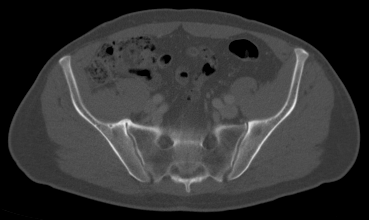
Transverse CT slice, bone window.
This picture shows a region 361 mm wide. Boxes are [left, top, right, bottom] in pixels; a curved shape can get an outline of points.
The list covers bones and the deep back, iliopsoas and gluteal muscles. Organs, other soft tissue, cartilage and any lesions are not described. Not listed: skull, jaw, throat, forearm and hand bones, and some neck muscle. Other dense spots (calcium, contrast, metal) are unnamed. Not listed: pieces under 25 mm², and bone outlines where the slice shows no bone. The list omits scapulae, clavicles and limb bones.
Pelvis.
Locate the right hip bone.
Outline 65,55 70,56 70,68 81,99 90,111 105,121 124,118 127,121 127,135 133,148 137,149 146,173 143,182 131,176 101,132 74,108 59,63.
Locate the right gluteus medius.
Outline 48,84 55,90 61,111 73,123 103,141 115,155 115,162 102,162 81,149 56,142 48,134 42,112 42,92.
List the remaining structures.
Right iliopsoas: [77, 73, 149, 119]
Left gluteus maximus: [238, 150, 318, 189]
Right gluteus minimus: outline 57,73 61,73 70,105 84,123 77,122 62,109 56,88
Left gluteus minimus: outline 305,63 312,64 315,70 306,105 294,119 285,122 298,102
Left hip bone: outline 296,47 306,50 307,57 294,109 267,136 240,176 230,179 228,175 233,169 248,121 272,115 285,102 295,74
Right gluteus maximus: [54, 149, 141, 192]
Left iliopsoas: [231, 56, 295, 117]
Right deep back muscles: [156, 180, 183, 192]
Left deep back muscles: [198, 181, 217, 191]
Sacrum: [127, 123, 244, 191]
Left gluteus medius: outline 318,73 324,76 330,89 323,134 314,142 291,146 266,159 259,159 265,144 304,111